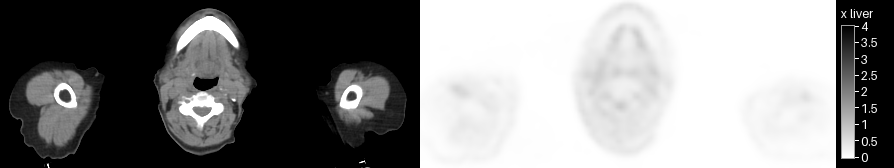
[18F]FDG PET/CT, axial slice; left: CT; right: PET, darker meaning more uptake.
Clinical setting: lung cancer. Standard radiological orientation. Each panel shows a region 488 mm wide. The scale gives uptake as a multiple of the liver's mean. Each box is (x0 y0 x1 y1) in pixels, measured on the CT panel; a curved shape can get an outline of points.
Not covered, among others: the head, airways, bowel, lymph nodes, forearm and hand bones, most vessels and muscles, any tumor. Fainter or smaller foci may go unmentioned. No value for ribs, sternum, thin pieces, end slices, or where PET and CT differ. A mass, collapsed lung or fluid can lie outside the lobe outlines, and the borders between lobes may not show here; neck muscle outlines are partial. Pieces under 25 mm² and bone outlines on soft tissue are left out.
Level of the middle cervical spine.
[{"structure": "left humerus", "location": "(341 84 363 108)", "uptake": "about 0.1 x liver"}, {"structure": "right humerus", "location": "(54 82 75 106)", "uptake": "about 0.3 x liver"}, {"structure": "cervical vertebrae (parts of two levels)", "location": "(197 92 206 96) and (178 96 222 128)"}]